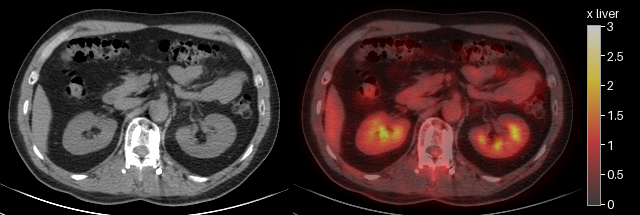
PET/CT with FDG, transverse slice; left: CT; right: fused PET/CT.
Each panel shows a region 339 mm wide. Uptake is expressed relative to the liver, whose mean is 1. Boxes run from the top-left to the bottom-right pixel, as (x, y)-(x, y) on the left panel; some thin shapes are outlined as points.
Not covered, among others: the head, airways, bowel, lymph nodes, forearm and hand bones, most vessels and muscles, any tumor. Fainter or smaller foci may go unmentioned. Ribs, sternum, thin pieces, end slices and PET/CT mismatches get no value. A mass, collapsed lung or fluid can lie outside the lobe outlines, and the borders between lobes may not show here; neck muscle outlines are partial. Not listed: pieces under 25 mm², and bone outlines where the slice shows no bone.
The slice passes through the abdomen.
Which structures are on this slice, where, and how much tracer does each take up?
The left kidney is at (175, 114)-(235, 157), about 1.3 x liver. Right kidney, (63, 112)-(117, 154), about 1.2 x liver. Liver, (32, 85)-(52, 152), here 0.9 times the whole liver's mean. Pancreas (118, 73)-(146, 95): about 0.7 x liver. Aorta, (149, 100)-(168, 121), about 0.8 x liver. The IVC is at (115, 98)-(139, 109). Left paraspinal muscles, (145, 170)-(197, 194), about 0.3 x liver. The right paraspinal muscles are at (84, 165)-(135, 191), about 0.4 x liver. Vertebrae (parts of two levels) (125, 118)-(159, 166) and (129, 158)-(140, 166) and (143, 159)-(152, 165): about 0.7 x liver. Right ribs at (23, 101)-(27, 112) and (34, 146)-(41, 158) and (71, 175)-(85, 178). Left ribs at (259, 103)-(264, 113) and (242, 146)-(252, 159) and (189, 176)-(207, 181).
Increased uptake in or close to the left kidney lies at (220, 128)-(223, 137); up to 2.2 x liver. Increased uptake in or close to the right kidney lies at (87, 128)-(94, 137); up to 2.7 x liver.